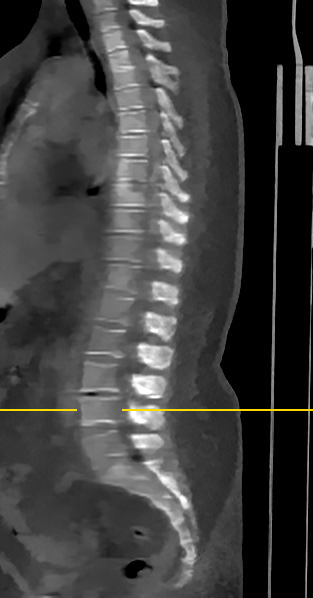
The yellow line on this side view shows where the following axial slice lies.
The line crosses the L4 vertebral body.
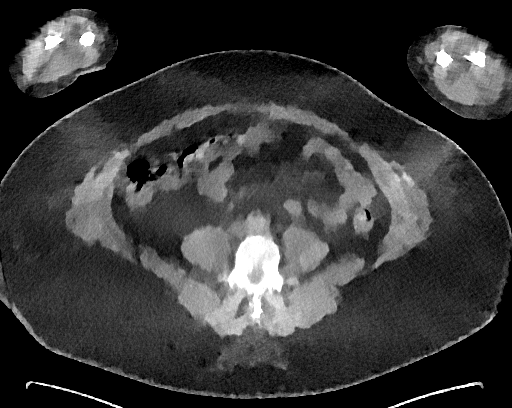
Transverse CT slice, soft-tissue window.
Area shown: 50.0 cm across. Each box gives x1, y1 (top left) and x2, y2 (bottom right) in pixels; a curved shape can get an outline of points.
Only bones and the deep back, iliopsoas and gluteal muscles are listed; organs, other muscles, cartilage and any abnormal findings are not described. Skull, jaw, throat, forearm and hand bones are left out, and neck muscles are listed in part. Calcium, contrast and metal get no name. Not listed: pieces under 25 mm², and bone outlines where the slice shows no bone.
[{"structure": "L4 vertebra", "location": "outline 256,236 274,242 278,252 278,274 285,281 295,279 294,284 282,284 280,290 268,284 258,290 258,318 253,317 253,291 244,284 229,286 219,278 232,271 241,242"}, {"structure": "left deep back muscles", "location": "x1=263 y1=280 x2=333 y2=333"}, {"structure": "right deep back muscles", "location": "x1=181 y1=285 x2=251 y2=332"}, {"structure": "left psoas", "location": "x1=283 y1=228 x2=323 y2=273"}, {"structure": "right psoas", "location": "x1=184 y1=228 x2=231 y2=270"}]